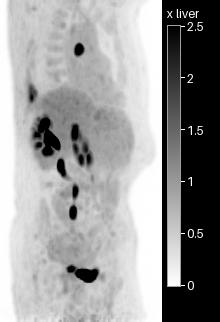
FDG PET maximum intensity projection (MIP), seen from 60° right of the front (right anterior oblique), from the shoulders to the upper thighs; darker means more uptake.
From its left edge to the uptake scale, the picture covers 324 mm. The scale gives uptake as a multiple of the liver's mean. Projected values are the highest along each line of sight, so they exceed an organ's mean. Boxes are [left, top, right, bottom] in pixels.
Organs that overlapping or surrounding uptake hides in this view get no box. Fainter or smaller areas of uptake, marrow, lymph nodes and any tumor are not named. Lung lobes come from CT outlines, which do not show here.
From top to bottom:
- Heart: [66, 59, 128, 110]; peak uptake 1.0 times the liver's mean
- Liver: [31, 85, 122, 172]; projected value about 1.1 x the liver's mean
- Right kidney: [26, 111, 62, 162]; peak above 2.5 times the liver's mean, the top of the scale
- Left kidney: [66, 121, 95, 167]; peak above 2.5 times the liver's mean, the top of the scale
- Urinary bladder: [65, 264, 100, 282]; peak above 2.5 times the liver's mean, the top of the scale
There is a focus of increased uptake in the left lung field, in or next to the left lower lobe (peak above 2.5 times the liver's mean, the top of the scale), at [73, 42, 85, 56]. There is a focus of increased uptake in the chest, right of the midline (peak above 2.5 times the liver's mean, the top of the scale), at [27, 84, 35, 102].
Further increased uptake at [69, 204, 77, 220] and [72, 184, 79, 197] (highest among them: peak above 2.5 times the liver's mean, the top of the scale) lies outside the named organs, though on this projection it may overlap them.